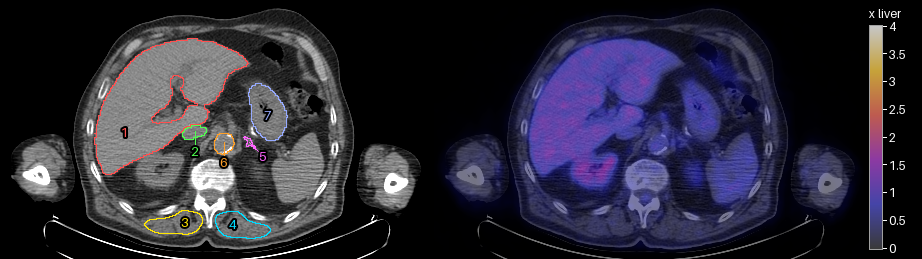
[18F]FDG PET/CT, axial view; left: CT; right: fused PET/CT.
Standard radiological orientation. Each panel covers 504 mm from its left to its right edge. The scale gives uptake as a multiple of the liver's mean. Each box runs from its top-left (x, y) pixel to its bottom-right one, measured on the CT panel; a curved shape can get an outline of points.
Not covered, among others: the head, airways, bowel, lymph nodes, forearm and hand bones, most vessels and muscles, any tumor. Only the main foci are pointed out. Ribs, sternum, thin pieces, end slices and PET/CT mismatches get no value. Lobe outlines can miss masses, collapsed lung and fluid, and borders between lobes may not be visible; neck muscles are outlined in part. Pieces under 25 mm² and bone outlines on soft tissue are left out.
The slice passes through the abdomen.
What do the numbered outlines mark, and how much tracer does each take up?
1: liver, mean uptake on this slice 1.0 times the whole liver's mean
2: IVC, about 0.7 x liver
3: right paraspinal muscles, about 0.3 x liver
4: left paraspinal muscles, about 0.3 x liver
5: left adrenal
6: aorta, about 0.8 x liver
7: stomach with its contents, about 0.8 x liver
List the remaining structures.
Right kidney: (137, 152) to (183, 186); about 1.2 x liver
Spleen: (271, 133) to (323, 203); about 0.7 x liver
Portal or splenic vein: (161, 106) to (181, 121)
Left humerus: (384, 173) to (407, 192); about 0.1 x liver
Right humerus: (23, 165) to (49, 184); about 0.2 x liver
Vertebrae (parts of two levels): (192, 159) to (232, 190) and (194, 194) to (203, 208) and (219, 198) to (224, 207) and (197, 202) to (222, 227); about 0.5 x liver
Right ribs: (99, 81) to (107, 98) and (87, 120) to (92, 134) and (91, 162) to (100, 181) and (119, 202) to (132, 213) and (159, 206) to (175, 214)
Left ribs: (331, 107) to (335, 123) and (332, 142) to (337, 156) and (315, 181) to (326, 197) and (284, 211) to (298, 222) and (249, 212) to (265, 219)